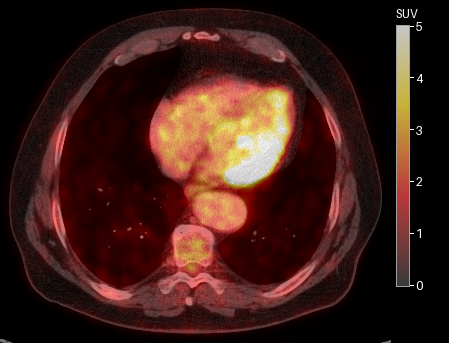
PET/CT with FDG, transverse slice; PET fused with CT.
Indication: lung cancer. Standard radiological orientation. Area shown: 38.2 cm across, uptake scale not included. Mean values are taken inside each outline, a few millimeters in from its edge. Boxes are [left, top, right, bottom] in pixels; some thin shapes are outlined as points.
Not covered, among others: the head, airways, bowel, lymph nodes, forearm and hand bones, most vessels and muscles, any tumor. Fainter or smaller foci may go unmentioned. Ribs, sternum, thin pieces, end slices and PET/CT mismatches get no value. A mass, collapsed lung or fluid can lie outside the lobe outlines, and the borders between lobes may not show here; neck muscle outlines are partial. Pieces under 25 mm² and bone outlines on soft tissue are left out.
Thoracic level.
Anatomy and uptake:
- Left lower lobe: [220, 150, 335, 283]; SUVmean about 0.6
- Right lower lobe: [60, 139, 185, 284]; SUVmean about 0.6
- Right middle lobe: [62, 48, 178, 157]; SUVmean about 0.4
- Left upper lobe: [297, 91, 333, 152]; SUVmean about 0.7
- Myocardium: outline 268,87 289,88 296,104 295,130 281,160 269,175 250,183 239,183 231,180 228,173 244,173 258,167 270,157 282,137 290,117 287,94 279,92 260,101 239,123 220,133 210,149 206,146 205,136 245,97; SUVmean about 3.9
- Left atrium: [202, 153, 227, 175]
- Right atrium: [148, 104, 202, 178]; SUVmean about 2.4
- Left ventricle: [211, 93, 289, 172]; SUVmean about 3.9
- Right ventricle: [173, 76, 267, 137]; SUVmean about 2.3
- Aorta: [194, 193, 247, 230]; SUVmean about 2.4
- Inferior vena cava: [177, 170, 189, 178]
- Left deep back muscles: [197, 285, 249, 307]; SUVmean about 1.0
- Right deep back muscles: [140, 285, 185, 309]; SUVmean about 0.9
- Sternum: [195, 32, 209, 37]
- Vertebrae (parts of two levels): [174, 225, 212, 267] and [159, 271, 224, 294] and [186, 298, 192, 304]; SUVmean about 2.3
- Right ribs: [56, 122, 65, 164] and [53, 202, 65, 249] and [91, 282, 132, 298]
- Left ribs: [327, 111, 339, 146] and [330, 184, 338, 230] and outline 313,264 309,274 293,289 273,297 262,295 275,290